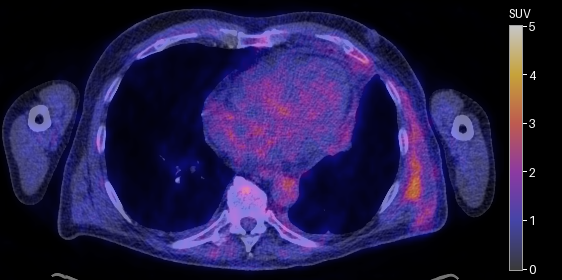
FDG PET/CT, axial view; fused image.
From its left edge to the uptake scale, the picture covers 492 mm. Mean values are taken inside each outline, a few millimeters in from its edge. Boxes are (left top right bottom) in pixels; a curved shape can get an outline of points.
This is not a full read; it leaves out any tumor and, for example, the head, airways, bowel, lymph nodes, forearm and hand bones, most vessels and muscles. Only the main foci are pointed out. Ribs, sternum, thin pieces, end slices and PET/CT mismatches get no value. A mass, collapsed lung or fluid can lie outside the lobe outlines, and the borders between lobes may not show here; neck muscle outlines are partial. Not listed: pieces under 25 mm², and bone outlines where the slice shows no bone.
Thoracic level.
| Structure | Location | Uptake |
|---|---|---|
| left lower lobe | (289 115 397 234) | SUVmean 0.4 |
| right lower lobe | (106 118 231 234) | SUVmean 0.4 |
| right middle lobe | (107 44 251 141) | SUVmean 0.3 |
| left upper lobe | (357 76 396 134) | SUVmean 0.3 |
| myocardium | outline 320,61 336,62 344,68 350,81 350,100 344,120 331,143 316,154 298,155 295,151 316,141 337,110 341,97 341,79 337,71 317,70 300,85 287,106 267,115 264,115 264,110 295,76 | SUVmean 1.2 |
| left atrium | (235 130 294 163) | SUVmean 1.6 |
| right atrium | (201 88 253 150) | SUVmean 1.5 |
| left ventricle | (263 70 340 150) | SUVmean 1.6 |
| right ventricle | (235 56 319 114) | SUVmean 1.4 |
| aorta | (271 178 299 206) | SUVmean 2.0 |
| left deep back muscles | (255 239 305 258) | SUVmean 1.0 |
| right deep back muscles | (200 239 243 257) | SUVmean 1.3 |
| left humerus | (451 115 473 140) | SUVmean 0.6 |
| right humerus | (28 105 50 131) | SUVmean 0.6 |
| sternum | (236 32 271 47) | - |
| vertebrae (parts of two levels) | (228 182 265 234) and (241 233 260 251) and (215 235 223 244) | - |
| right ribs | (137 39 168 58) and (104 79 120 101) and (97 127 105 152) and (106 182 131 223) and outline 225,210 229,220 212,240 191,246 175,246 177,242 193,238 206,230 | - |
| left ribs | (336 37 368 61) and (386 82 399 104) and (398 130 407 154) and (380 184 397 212) and outline 268,211 288,230 313,242 313,246 295,243 283,237 266,221 | - |
There is a focus of increased uptake in the chest, left of the midline (peak SUV 3.4 in this picture), at (408 176 418 197).